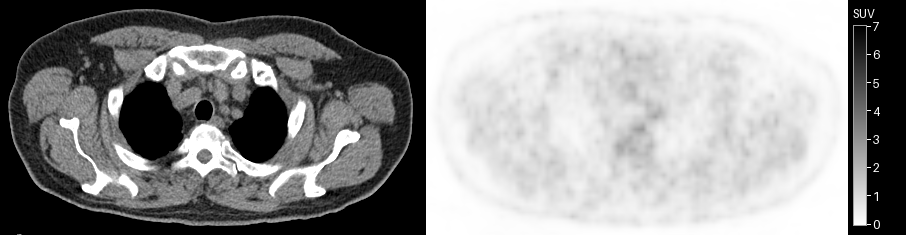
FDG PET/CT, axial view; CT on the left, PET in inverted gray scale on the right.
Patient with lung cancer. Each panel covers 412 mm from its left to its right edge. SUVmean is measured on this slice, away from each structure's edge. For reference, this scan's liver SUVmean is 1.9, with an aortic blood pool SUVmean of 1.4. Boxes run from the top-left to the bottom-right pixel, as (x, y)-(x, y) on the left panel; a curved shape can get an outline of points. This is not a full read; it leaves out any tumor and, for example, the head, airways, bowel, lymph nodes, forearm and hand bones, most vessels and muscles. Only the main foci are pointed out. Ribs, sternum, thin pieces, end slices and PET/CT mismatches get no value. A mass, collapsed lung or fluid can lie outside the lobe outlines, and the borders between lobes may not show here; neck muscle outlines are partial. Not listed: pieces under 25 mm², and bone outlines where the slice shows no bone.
Lower neck and top of the chest.
Left upper lobe (230, 88)-(286, 160): SUVmean 0.5, well below the liver. The right upper lobe is at (121, 83)-(181, 157), SUVmean 0.5, well below the liver. The left thyroid lobe is at (215, 83)-(226, 100). The left deep back muscles are at (209, 171)-(238, 196), SUVmean 1.0. Right deep back muscles (165, 169)-(200, 194): SUVmean 0.8. Left clavicle: (231, 61)-(248, 78). The right clavicle is at (173, 64)-(184, 74). Left scapula, outline (344, 129) (358, 133) (358, 139) (344, 145) (335, 159) (317, 174) (315, 183) (324, 192) (307, 196) (303, 189) (304, 176) (298, 173) (323, 161) (331, 152) (337, 134) and (270, 169)-(296, 194), SUVmean 1.1. The right scapula is at outline (72, 118) (78, 120) (77, 140) (81, 150) (110, 176) (111, 182) (97, 193) (83, 188) (85, 184) (94, 182) (95, 169) (77, 150) (72, 132) (60, 124) (61, 119) and (118, 174)-(136, 194), SUVmean 0.9. Vertebrae (parts of two levels) (213, 128)-(221, 137) and (173, 128)-(235, 176): SUVmean 1.5. The right ribs are at (145, 57)-(164, 80) and (108, 89)-(121, 116) and (179, 141)-(186, 152) and (116, 146)-(152, 170). Left ribs: (253, 60)-(277, 90) and (289, 103)-(305, 136) and outline (225, 141) (245, 160) (256, 165) (277, 168) (266, 174) (249, 174) (239, 170) (237, 163) (223, 153).